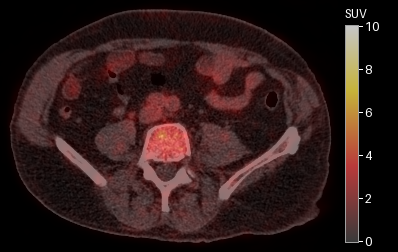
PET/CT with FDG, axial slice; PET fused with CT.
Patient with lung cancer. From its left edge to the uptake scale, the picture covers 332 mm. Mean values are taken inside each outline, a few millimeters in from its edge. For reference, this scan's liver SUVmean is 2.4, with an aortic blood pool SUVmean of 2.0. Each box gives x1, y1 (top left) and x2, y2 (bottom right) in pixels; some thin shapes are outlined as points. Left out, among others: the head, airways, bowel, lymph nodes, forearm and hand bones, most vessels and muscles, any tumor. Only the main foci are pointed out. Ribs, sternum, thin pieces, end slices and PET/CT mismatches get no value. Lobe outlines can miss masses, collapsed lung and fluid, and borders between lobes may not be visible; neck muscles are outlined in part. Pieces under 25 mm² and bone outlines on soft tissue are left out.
Lower abdomen, at the iliac crests.
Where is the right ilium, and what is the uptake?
Outline 56,135 104,178 104,187 94,182 59,150 54,139; SUVmean 1.0.
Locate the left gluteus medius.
Outline 279,158 285,160 279,170 259,180 252,187 237,191 249,175.
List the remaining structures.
Right psoas: x1=97 y1=121 x2=135 y2=157; SUVmean 1.0
Right common iliac artery: x1=146 y1=92 x2=165 y2=108
Left psoas: x1=200 y1=124 x2=239 y2=163; SUVmean 1.0
Right deep back muscles: x1=106 y1=175 x2=159 y2=227; SUVmean 0.8
Right common iliac vein: x1=139 y1=107 x2=152 y2=122
Left deep back muscles: x1=173 y1=184 x2=216 y2=230; SUVmean 0.9
Vertebrae (parts of two levels): x1=139 y1=124 x2=190 y2=210 and x1=188 y1=171 x2=193 y2=176; SUVmean 3.4
Left common iliac artery: x1=165 y1=95 x2=179 y2=111
Left ilium: outline 290,126 295,126 298,132 296,150 280,154 251,171 239,181 227,199 219,199 219,189 223,184 269,151; SUVmean 1.2